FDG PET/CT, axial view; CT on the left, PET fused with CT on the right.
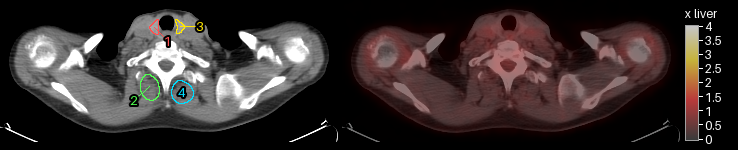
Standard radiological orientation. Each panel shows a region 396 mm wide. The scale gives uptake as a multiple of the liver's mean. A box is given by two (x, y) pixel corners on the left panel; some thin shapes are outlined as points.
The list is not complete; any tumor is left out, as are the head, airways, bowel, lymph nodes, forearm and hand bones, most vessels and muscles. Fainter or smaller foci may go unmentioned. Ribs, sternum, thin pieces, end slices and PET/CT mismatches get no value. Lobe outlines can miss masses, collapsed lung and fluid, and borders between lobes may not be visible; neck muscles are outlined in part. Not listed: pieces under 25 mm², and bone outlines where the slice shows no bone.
Level of the thoracic inlet.
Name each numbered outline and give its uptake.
1: right thyroid lobe
2: right deep back muscles, mean uptake 0.4 times the liver's
3: left thyroid lobe
4: left deep back muscles, mean uptake 0.4 times the liver's
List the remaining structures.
Left clavicle: (241, 33)-(260, 51)
Right clavicle: (82, 36)-(99, 54)
Left humerus: (284, 38)-(308, 63)
Right humerus: (29, 38)-(56, 67); mean uptake 0.2 times the liver's
Left scapula: outline (278, 76) (284, 76) (285, 79) (265, 90) (251, 106) (241, 107) (242, 99) (250, 97) and (219, 76)-(241, 97) and (257, 44)-(281, 63)
Right scapula: (60, 48)-(82, 68) and outline (51, 82) (56, 82) (64, 86) (85, 110) (74, 106) (66, 96) (51, 86)
Vertebrae (parts of three levels): (155, 40)-(176, 49) and outline (155, 51) (163, 54) (176, 51) (184, 64) (181, 72) (170, 79) (166, 91) (157, 73) (147, 66) (136, 65) (139, 61) (149, 59) and (184, 71)-(195, 82) and (136, 72)-(141, 78)
Right rib: (127, 52)-(148, 65)
Left ribs: (183, 52)-(208, 67) and (194, 74)-(203, 80)